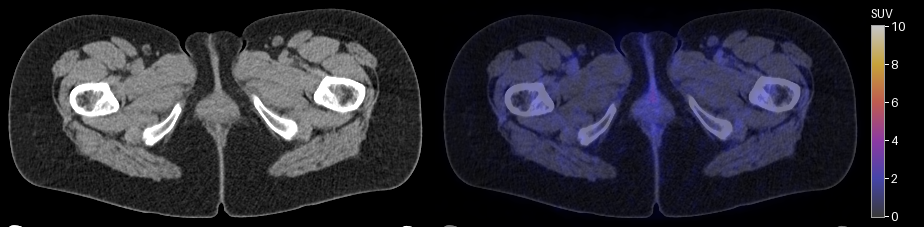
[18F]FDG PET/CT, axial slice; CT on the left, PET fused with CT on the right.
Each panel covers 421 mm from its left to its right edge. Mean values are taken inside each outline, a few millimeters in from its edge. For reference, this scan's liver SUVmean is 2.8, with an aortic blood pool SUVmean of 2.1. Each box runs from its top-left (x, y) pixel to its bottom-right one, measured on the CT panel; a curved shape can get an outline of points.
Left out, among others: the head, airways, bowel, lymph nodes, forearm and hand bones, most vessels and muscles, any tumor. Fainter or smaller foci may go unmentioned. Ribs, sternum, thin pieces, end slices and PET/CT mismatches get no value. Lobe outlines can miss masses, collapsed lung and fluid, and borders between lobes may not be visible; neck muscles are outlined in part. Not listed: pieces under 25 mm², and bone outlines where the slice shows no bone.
Pelvis.
Left gluteus maximus (273, 121) to (365, 175): mean SUV 0.7. Right gluteus maximus, (70, 124) to (177, 178), mean SUV 0.7. The left iliopsoas muscle is at (306, 70) to (320, 81). Left ischiopubic ramus and ischium, outline (253, 94) (279, 118) (291, 119) (297, 127) (294, 135) (284, 138) (275, 132) (256, 109), mean SUV 0.9. The right ischiopubic ramus and ischium are at outline (176, 104) (180, 105) (180, 112) (171, 129) (154, 143) (147, 144) (142, 135) (144, 130) (165, 121), mean SUV 0.9. The left femur is at (314, 76) to (365, 112), mean SUV 1.1. Right femur (69, 82) to (118, 116): mean SUV 1.0.